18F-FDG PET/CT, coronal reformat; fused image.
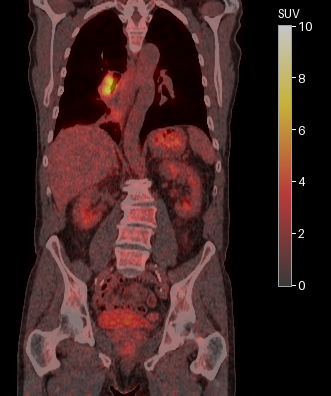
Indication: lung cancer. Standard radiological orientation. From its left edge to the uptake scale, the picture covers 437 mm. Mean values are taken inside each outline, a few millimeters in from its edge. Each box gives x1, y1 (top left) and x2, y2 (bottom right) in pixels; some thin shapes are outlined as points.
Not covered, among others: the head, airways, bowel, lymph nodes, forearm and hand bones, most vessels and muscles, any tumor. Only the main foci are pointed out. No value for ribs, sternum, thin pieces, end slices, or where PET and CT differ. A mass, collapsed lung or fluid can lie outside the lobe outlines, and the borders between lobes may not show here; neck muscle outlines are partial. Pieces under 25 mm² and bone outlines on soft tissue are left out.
The plane lies in the middle of the trunk.
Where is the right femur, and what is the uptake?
At x1=26 y1=312 x2=82 y2=376; SUVmean about 0.8.
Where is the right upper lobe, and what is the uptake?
At x1=67 y1=11 x2=125 y2=82; SUVmean about 0.5.
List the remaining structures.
Left lower lobe: x1=140 y1=64 x2=209 y2=142 and x1=154 y1=73 x2=158 y2=85; SUVmean about 0.5
Right lower lobe: x1=63 y1=75 x2=97 y2=95 and outline 103,105 103,112 96,113 86,123 76,123 71,127 59,127 67,118 76,118 84,114 95,113 and x1=102 y1=122 x2=119 y2=142 and x1=118 y1=66 x2=125 y2=70; SUVmean about 0.7
Right adrenal gland: x1=109 y1=158 x2=117 y2=174
Vertebrae (parts of 10 levels): x1=126 y1=0 x2=144 y2=7 and x1=138 y1=0 x2=154 y2=14 and x1=114 y1=2 x2=132 y2=14 and x1=125 y1=15 x2=146 y2=33 and x1=128 y1=34 x2=144 y2=48 and x1=131 y1=49 x2=138 y2=52 and x1=129 y1=180 x2=144 y2=183 and x1=122 y1=182 x2=152 y2=204 and x1=120 y1=206 x2=156 y2=226 and x1=115 y1=225 x2=153 y2=247 and x1=114 y1=248 x2=148 y2=269; SUVmean about 2.2
Right kidney: x1=72 y1=186 x2=100 y2=228; SUVmean about 2.4
Left ilium, acetabulum and ischium: outline 208,240 212,242 214,252 199,270 191,285 193,322 188,322 180,327 180,331 184,336 181,344 178,344 172,350 166,350 158,357 152,369 147,371 144,365 145,358 159,354 164,325 171,307 171,287 188,276 197,266; SUVmean about 1.3
Left ribs: outline 157,0 160,0 168,8 179,11 183,15 186,23 180,20 167,8 156,5 and x1=147 y1=15 x2=150 y2=22 and x1=192 y1=34 x2=197 y2=42 and x1=198 y1=54 x2=203 y2=65 and x1=202 y1=77 x2=205 y2=85 and x1=204 y1=96 x2=208 y2=106 and x1=206 y1=116 x2=212 y2=128 and x1=213 y1=139 x2=218 y2=149 and x1=216 y1=161 x2=219 y2=172 and x1=213 y1=186 x2=216 y2=194
Left kidney: x1=159 y1=161 x2=200 y2=217; SUVmean about 2.2
Left scapula: outline 205,15 209,17 220,15 216,28 221,81 220,104 217,102 214,85 214,34 204,18 and x1=223 y1=0 x2=237 y2=12; SUVmean about 0.9
Left gluteus minimus: x1=191 y1=274 x2=208 y2=327; SUVmean about 0.8
Right gluteus minimus: outline 54,267 58,268 64,280 64,294 58,311 52,318 48,319 44,326 37,327 51,305 51,298 55,288; SUVmean about 0.8
Right gluteus medius: x1=27 y1=250 x2=53 y2=329; SUVmean about 0.7
Left psoas: x1=154 y1=205 x2=174 y2=267; SUVmean about 0.7
Right middle lobe: x1=55 y1=88 x2=102 y2=134; SUVmean about 0.5
Right inferior pubic (ischiopubic) ramus and ischium: x1=98 y1=353 x2=110 y2=367
Aorta: x1=123 y1=43 x2=158 y2=174; SUVmean about 1.5
Pulmonary artery: x1=161 y1=71 x2=171 y2=85 and x1=103 y1=83 x2=108 y2=85
Liver: x1=48 y1=126 x2=114 y2=213; SUVmean about 1.9
Left gluteus medius: x1=200 y1=257 x2=224 y2=327; SUVmean about 0.7
Left upper lobe: x1=145 y1=9 x2=199 y2=70; SUVmean about 0.5
Urinary bladder: x1=98 y1=312 x2=147 y2=331; peak SUV 4.5 in this picture
Right scapula: outline 33,0 47,0 48,7 54,13 63,13 64,15 55,24 53,30 52,87 46,106 43,99 45,88 50,78 52,23 49,15 43,8 37,7; SUVmean about 1.0
Left femur: x1=176 y1=321 x2=226 y2=380; SUVmean about 0.8
Right iliopsoas: outline 114,205 118,206 120,217 116,225 116,237 113,240 110,254 103,266 92,271 89,277 82,281 67,267 63,253 70,261 81,261 89,265 91,262 89,252 91,240 98,225; SUVmean about 0.8
Stomach: x1=148 y1=126 x2=185 y2=157; SUVmean about 2.8; within 1 cm of its outline or inside it: peak SUV 4.4 in this picture
Right ribs: outline 105,2 111,2 111,7 96,10 93,14 90,14 89,16 84,18 84,15 90,9 95,8 96,6 100,6 and x1=119 y1=15 x2=125 y2=22 and x1=72 y1=28 x2=78 y2=37 and x1=65 y1=49 x2=69 y2=57 and x1=61 y1=68 x2=64 y2=76 and x1=57 y1=86 x2=63 y2=95 and x1=53 y1=107 x2=57 y2=117 and x1=48 y1=131 x2=52 y2=142 and x1=43 y1=156 x2=46 y2=166 and x1=47 y1=186 x2=50 y2=194
Left iliopsoas: x1=170 y1=253 x2=200 y2=282; SUVmean about 0.8
Left iliac vein: outline 143,270 150,272 158,282 163,282 164,276 162,270 165,274 167,285 165,297 161,297 161,289 156,282 147,281 141,277; SUVmean about 1.3
Spleen: x1=187 y1=128 x2=213 y2=162; SUVmean about 1.7
Left iliac artery: x1=149 y1=265 x2=163 y2=281
Right ilium and acetabulum: outline 53,235 57,238 64,264 85,285 85,305 93,344 77,341 76,336 81,331 78,321 73,316 61,312 65,294 65,280 51,251 46,247 49,236; SUVmean about 1.3
Increased uptake in or close to the urinary bladder lies at x1=109 y1=321 x2=111 y2=324 and x1=116 y1=315 x2=132 y2=324; highest among them: peak SUV 4.5 in this picture.
A focus of increased uptake lies in the chest, right of the midline, next to the right upper lobe, at x1=100 y1=73 x2=128 y2=100; peak SUV 7.6 in this picture. A focus of increased uptake lies in the chest, right of the midline, next to the right lower lobe, at x1=109 y1=111 x2=120 y2=123; peak SUV 3.8 in this picture. A focus of increased uptake lies in the chest, near the midline, at x1=128 y1=69 x2=130 y2=74; peak SUV 2.7 in this picture.